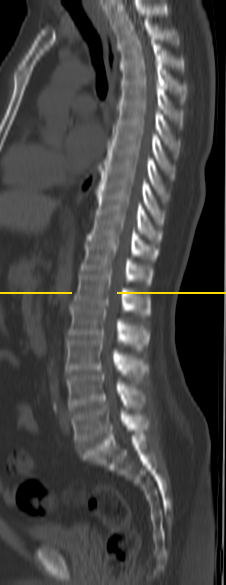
The yellow line on this side view shows where the following axial slice lies.
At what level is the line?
Level: L1.
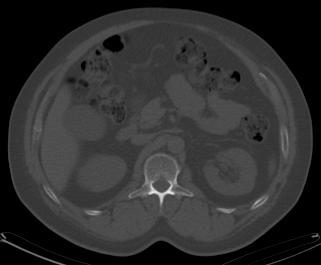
Transverse CT slice, bone window.
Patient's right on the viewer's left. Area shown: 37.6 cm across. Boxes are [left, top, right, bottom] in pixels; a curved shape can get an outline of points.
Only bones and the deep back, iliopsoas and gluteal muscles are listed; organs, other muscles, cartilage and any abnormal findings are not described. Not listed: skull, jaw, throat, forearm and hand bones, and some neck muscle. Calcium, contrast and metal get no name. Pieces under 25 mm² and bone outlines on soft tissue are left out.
| Structure | Location |
|---|---|
| L1 vertebra | outline 160,153 176,162 179,168 176,183 192,194 177,197 167,193 162,199 160,209 160,199 155,193 129,197 130,193 140,189 145,182 144,165 147,159 |
| left 10th rib | [280, 125, 288, 155] |
| left 11th rib | [251, 195, 268, 209] |
| left 12th rib | [217, 208, 234, 212] |
| right 11th rib | [44, 186, 58, 202] |
| right 12th rib | [84, 210, 99, 215] |
| left deep back muscles | [166, 198, 228, 239] |
| right deep back muscles | [90, 199, 156, 238] |
| left psoas | [184, 175, 187, 181] |
| right psoas | [133, 170, 138, 181] |